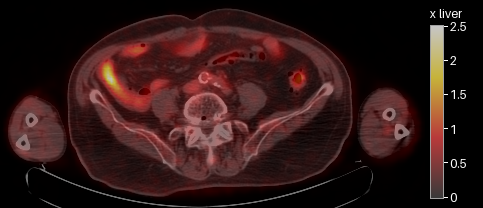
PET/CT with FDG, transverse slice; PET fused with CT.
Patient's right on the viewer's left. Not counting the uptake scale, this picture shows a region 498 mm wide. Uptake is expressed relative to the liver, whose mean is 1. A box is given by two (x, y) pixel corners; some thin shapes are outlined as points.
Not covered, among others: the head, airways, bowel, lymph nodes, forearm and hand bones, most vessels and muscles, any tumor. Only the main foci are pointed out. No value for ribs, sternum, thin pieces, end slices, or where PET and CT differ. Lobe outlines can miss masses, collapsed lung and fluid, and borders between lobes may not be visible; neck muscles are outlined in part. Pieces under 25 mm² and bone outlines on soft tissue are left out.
Pelvis.
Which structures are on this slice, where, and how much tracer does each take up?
Left common iliac artery at (209, 76)-(228, 91). The right common iliac artery is at (199, 73)-(208, 83). The left deep back muscles are at (217, 143)-(242, 174), mean uptake 0.3 times the liver's. Right deep back muscles, (176, 145)-(206, 178), mean uptake 0.3 times the liver's. Left gluteus medius, outline (319, 101) (323, 102) (322, 109) (310, 122) (270, 148) (261, 148) (262, 142) (272, 131) (306, 113), mean uptake 0.3 times the liver's. The right gluteus medius is at outline (97, 107) (103, 109) (115, 124) (127, 132) (144, 138) (155, 150) (156, 157) (122, 142) (100, 119), mean uptake 0.3 times the liver's. The left psoas is at (237, 84)-(264, 114), mean uptake 0.3 times the liver's. The right psoas is at (151, 89)-(176, 120), mean uptake 0.3 times the liver's. The right iliacus is at (127, 122)-(139, 126). Left ilium outline (326, 83) (332, 86) (328, 95) (320, 98) (305, 112) (275, 126) (261, 141) (256, 154) (245, 161) (243, 147) (261, 125) (301, 109): mean uptake 0.4 times the liver's. Right ilium, outline (92, 90) (100, 93) (123, 122) (152, 132) (162, 141) (174, 153) (174, 168) (163, 162) (155, 147) (143, 135) (128, 130) (116, 122) (104, 107) (93, 102) (90, 98), mean uptake 0.4 times the liver's. Vertebrae (parts of two levels) (184, 93)-(226, 123) and (220, 121)-(231, 134) and (236, 122)-(246, 130) and (212, 127)-(229, 145) and (170, 127)-(193, 141) and (189, 130)-(205, 148): mean uptake 0.4 times the liver's.
There is also increased uptake at (107, 72)-(113, 82) (peak uptake 2.4 times the liver's mean), outside the named organs.